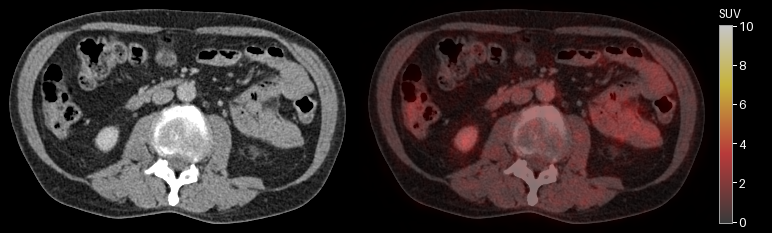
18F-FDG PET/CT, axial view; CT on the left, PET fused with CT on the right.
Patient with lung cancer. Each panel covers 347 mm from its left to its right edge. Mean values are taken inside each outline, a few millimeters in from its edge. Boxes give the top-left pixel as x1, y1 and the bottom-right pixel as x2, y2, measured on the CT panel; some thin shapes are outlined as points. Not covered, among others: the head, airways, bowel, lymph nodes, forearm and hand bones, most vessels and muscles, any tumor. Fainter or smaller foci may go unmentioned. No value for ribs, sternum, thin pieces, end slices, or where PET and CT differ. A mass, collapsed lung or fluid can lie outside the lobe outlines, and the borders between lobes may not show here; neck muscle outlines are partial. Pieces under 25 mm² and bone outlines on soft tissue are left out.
Abdomen.
[{"structure": "right kidney", "location": "x1=95 y1=126 x2=119 y2=150", "uptake": "SUVmean 2.5"}, {"structure": "aorta", "location": "x1=176 y1=82 x2=195 y2=101", "uptake": "SUVmean 1.8"}, {"structure": "inferior vena cava", "location": "x1=152 y1=88 x2=172 y2=104", "uptake": "SUVmean 1.4"}, {"structure": "left deep back muscles", "location": "x1=183 y1=177 x2=248 y2=210", "uptake": "SUVmean 1.2"}, {"structure": "right deep back muscles", "location": "x1=96 y1=168 x2=165 y2=205", "uptake": "SUVmean 0.9"}, {"structure": "left psoas", "location": "x1=210 y1=116 x2=229 y2=167", "uptake": "SUVmean 1.3"}, {"structure": "right psoas", "location": "x1=124 y1=117 x2=149 y2=158", "uptake": "SUVmean 1.1"}, {"structure": "vertebrae (parts of two levels)", "location": "x1=161 y1=106 x2=205 y2=131 and x1=146 y1=160 x2=166 y2=173 and x1=190 y1=165 x2=197 y2=173 and outline 163,168 168,168 175,180 189,169 195,176 195,181 184,182 177,188 175,204 169,202 172,190 169,183 155,173", "uptake": "SUVmean 0.9"}]